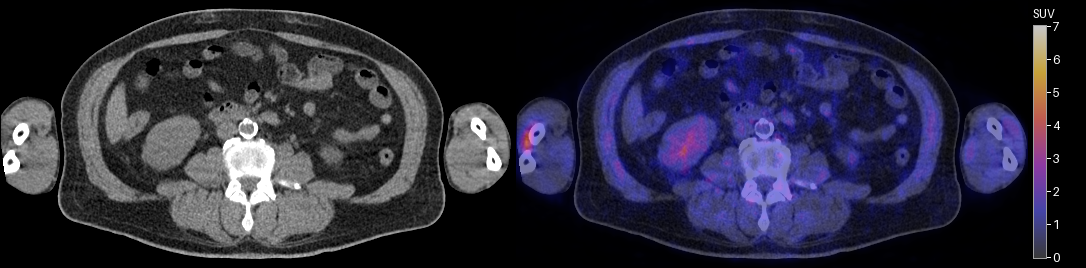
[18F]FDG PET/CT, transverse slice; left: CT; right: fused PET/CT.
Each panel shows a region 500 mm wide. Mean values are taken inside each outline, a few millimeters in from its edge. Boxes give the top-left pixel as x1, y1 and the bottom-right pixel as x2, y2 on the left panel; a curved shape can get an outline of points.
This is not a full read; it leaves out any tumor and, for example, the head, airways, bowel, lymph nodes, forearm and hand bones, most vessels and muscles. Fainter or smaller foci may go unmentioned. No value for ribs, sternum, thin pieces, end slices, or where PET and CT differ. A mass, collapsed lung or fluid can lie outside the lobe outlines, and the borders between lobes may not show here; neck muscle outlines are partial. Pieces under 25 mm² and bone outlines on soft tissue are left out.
Abdomen.
On this slice:
- Left kidney: x1=321 y1=146 x2=342 y2=162
- Right kidney: x1=141 y1=115 x2=199 y2=168; SUVmean 2.1
- Liver: x1=106 y1=83 x2=126 y2=142; SUVmean 1.2
- Aorta: x1=238 y1=119 x2=257 y2=136; SUVmean 1.5
- Inferior vena cava: x1=217 y1=122 x2=237 y2=138; SUVmean 1.6
- Left deep back muscles: x1=255 y1=191 x2=328 y2=241; SUVmean 0.9
- Right deep back muscles: x1=174 y1=192 x2=240 y2=239; SUVmean 1.0
- Left psoas: x1=275 y1=145 x2=311 y2=181; SUVmean 1.1
- Right psoas: x1=186 y1=148 x2=222 y2=181; SUVmean 1.2
- Vertebrae (parts of two levels): x1=223 y1=139 x2=274 y2=199 and x1=278 y1=180 x2=299 y2=188 and x1=231 y1=189 x2=245 y2=202 and x1=251 y1=189 x2=268 y2=202 and x1=243 y1=205 x2=253 y2=228; SUVmean 1.6